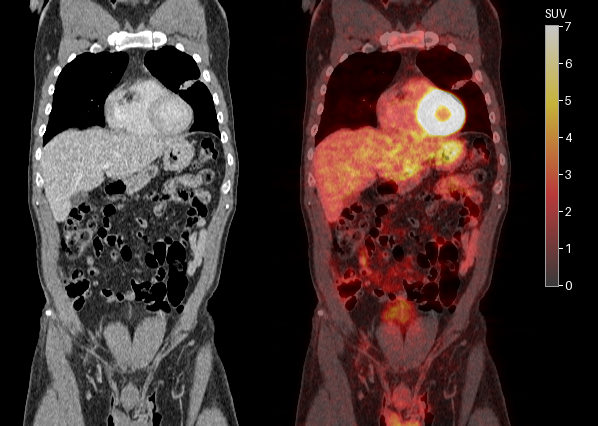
FDG PET/CT, coronal reformat; CT on the left, PET fused with CT on the right.
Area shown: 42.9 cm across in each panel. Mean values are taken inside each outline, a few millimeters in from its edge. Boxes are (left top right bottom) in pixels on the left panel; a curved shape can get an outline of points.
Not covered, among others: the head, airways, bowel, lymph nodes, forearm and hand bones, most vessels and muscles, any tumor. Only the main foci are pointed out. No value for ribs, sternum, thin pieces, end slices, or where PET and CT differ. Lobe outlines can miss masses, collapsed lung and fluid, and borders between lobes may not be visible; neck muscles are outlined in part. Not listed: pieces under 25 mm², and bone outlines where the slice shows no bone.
The plane lies in the front part of the trunk.
The gallbladder is at (70 191 87 207), SUVmean 2.2, below the liver. Liver, (40 128 179 220), SUVmean 3.2. The left lower lobe is at (208 129 219 134). The right middle lobe is at (43 88 108 140), SUVmean 0.8, well below the liver. The left upper lobe is at (145 47 217 130), SUVmean 0.7, well below the liver. The right upper lobe is at (53 53 127 93), SUVmean 0.5, well below the liver. Pancreas at (127 180 147 192). Stomach (161 139 193 170) and outline 152,163 157,167 156,174 149,179 140,179 127,190 121,190 120,192 118,190 119,186 115,183 117,180 136,175 138,171: SUVmean 4.1, above the liver. Myocardium (148 92 193 132): above SUV 7, the top of the scale. Right atrium (103 88 122 127): SUVmean 2.3, below the liver. The left ventricle is at (159 99 187 128), above SUV 7, the top of the scale. The right ventricle is at (118 81 166 134), SUVmean 3.1, similar to the liver. The portal and splenic vein is at (104 161 111 168). Right iliopsoas: (62 336 71 354). Right ilium: (45 310 50 314). Sternum: (116 30 152 50). The right ribs are at (90 43 95 52) and (68 54 74 61) and (54 68 60 76) and (49 84 53 93) and (45 103 50 113) and (39 126 45 134) and (35 148 39 159) and (35 173 42 185). Left ribs: (176 43 182 50) and (194 54 200 61) and (203 71 208 80) and (213 94 217 104) and (217 113 222 123) and (220 131 226 142) and (227 154 232 164) and (223 180 229 192).